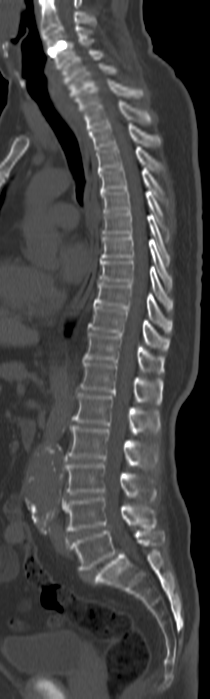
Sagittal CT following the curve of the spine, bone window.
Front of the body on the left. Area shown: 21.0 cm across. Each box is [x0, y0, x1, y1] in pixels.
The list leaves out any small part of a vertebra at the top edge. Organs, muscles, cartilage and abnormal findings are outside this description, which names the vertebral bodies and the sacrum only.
Vertebral levels from the top down:
- C2: [40, 0, 61, 32] (only partly shown)
- C3: [45, 30, 63, 47]
- C4: [55, 45, 73, 66]
- C5: [63, 59, 81, 78]
- C6: [68, 75, 90, 92]
- C7: [76, 89, 98, 107]
- T1: [85, 108, 105, 126]
- T2: [91, 128, 113, 147]
- T3: [98, 149, 120, 167]
- T4: [101, 171, 126, 188]
- T5: [104, 192, 129, 210]
- T6: [105, 213, 131, 233]
- T7: [105, 237, 132, 257]
- T8: [102, 261, 132, 281]
- T9: [99, 285, 131, 308]
- T10: [93, 309, 126, 332]
- T11: [88, 334, 120, 359]
- T12: [83, 363, 116, 389]
- L1: [77, 396, 111, 422]
- L2: [71, 427, 108, 458]
- L3: [68, 465, 104, 492]
- L4: [63, 498, 105, 530]
- L5: [74, 532, 112, 569]
- Sacrum and coccyx: [94, 552, 184, 689]